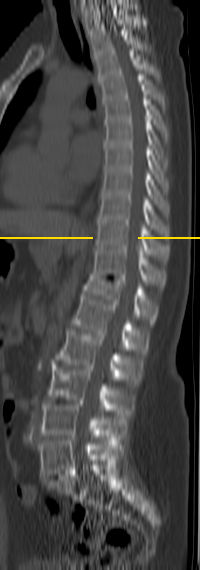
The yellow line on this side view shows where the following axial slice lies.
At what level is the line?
The slice is at T10.
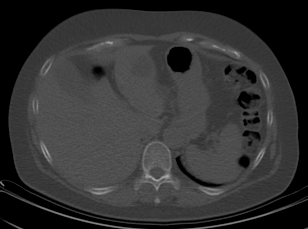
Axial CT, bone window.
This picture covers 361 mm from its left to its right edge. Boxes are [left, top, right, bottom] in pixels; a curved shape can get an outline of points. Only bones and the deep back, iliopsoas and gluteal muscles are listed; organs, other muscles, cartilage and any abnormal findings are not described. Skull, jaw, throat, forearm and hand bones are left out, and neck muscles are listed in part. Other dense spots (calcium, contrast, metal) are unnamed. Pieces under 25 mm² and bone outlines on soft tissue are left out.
[{"structure": "T10", "location": "[134, 141, 179, 189]"}, {"structure": "left paraspinal muscles", "location": "[160, 185, 201, 205]"}, {"structure": "right paraspinal muscles", "location": "[112, 185, 153, 203]"}, {"structure": "right ribs", "location": "[41, 59, 51, 75] and [32, 99, 37, 113] and [40, 141, 51, 164] and [88, 187, 115, 194]"}, {"structure": "left ribs", "location": "[234, 52, 240, 58] and [260, 73, 269, 88] and [267, 110, 272, 125] and [253, 148, 264, 168] and [198, 187, 223, 194]"}]